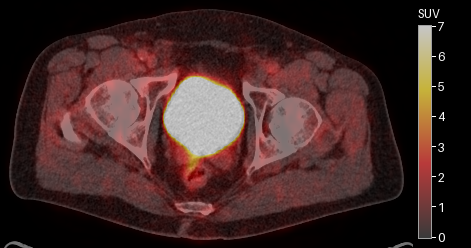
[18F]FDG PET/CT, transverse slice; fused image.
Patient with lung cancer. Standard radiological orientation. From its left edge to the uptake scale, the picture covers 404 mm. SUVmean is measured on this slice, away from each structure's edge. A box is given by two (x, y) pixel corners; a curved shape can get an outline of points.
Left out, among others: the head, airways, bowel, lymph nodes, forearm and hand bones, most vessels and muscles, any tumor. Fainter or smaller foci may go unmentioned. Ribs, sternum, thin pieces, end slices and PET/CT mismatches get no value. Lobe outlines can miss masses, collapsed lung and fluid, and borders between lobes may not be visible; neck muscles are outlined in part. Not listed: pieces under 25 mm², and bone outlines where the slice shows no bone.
Pelvis.
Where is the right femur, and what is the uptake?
At (79, 79)-(140, 131) and (60, 111)-(82, 144); SUVmean about 0.9.
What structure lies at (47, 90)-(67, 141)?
Right gluteus medius, SUVmean about 1.1.
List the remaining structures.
Left gluteus maximus: (222, 161)-(369, 220); SUVmean about 0.7
Left hip bone around the acetabulum: (242, 82)-(295, 173); SUVmean about 1.0
Urinary bladder: (166, 71)-(241, 149); peak over SUV 7, where the scale ends
Left iliopsoas: (270, 61)-(316, 90); SUVmean about 1.2
Left femur: (269, 96)-(321, 148); SUVmean about 0.7
Coccyx or lowest sacrum: (177, 202)-(212, 214)
Left external iliac or femoral vein: (256, 65)-(267, 80)
Right iliopsoas: (100, 47)-(138, 72); SUVmean about 1.0
Left gluteus minimus: outline (333, 99) (338, 105) (335, 137) (318, 155) (311, 157) (311, 148) (321, 140) (330, 124) (330, 104)
Right hip bone around the acetabulum: outline (174, 71) (178, 74) (175, 84) (153, 108) (146, 138) (149, 161) (144, 164) (132, 150) (114, 140) (108, 130) (144, 115) (147, 102) (135, 87) (130, 86) (133, 79) (158, 78); SUVmean about 1.2
Right external iliac or femoral artery: (137, 50)-(147, 60)
Left gluteus medius: (321, 122)-(355, 167)
Left external iliac or femoral artery: (268, 62)-(279, 72)
Right external iliac or femoral vein: (147, 56)-(156, 67)
Right gluteus maximus: (40, 142)-(167, 214); SUVmean about 0.7
Increased uptake in or close to the urinary bladder lies at (163, 76)-(244, 165); peak over SUV 7, where the scale ends.